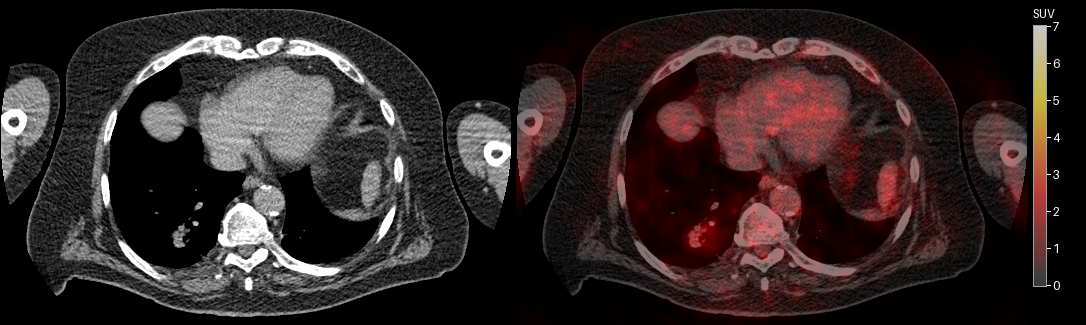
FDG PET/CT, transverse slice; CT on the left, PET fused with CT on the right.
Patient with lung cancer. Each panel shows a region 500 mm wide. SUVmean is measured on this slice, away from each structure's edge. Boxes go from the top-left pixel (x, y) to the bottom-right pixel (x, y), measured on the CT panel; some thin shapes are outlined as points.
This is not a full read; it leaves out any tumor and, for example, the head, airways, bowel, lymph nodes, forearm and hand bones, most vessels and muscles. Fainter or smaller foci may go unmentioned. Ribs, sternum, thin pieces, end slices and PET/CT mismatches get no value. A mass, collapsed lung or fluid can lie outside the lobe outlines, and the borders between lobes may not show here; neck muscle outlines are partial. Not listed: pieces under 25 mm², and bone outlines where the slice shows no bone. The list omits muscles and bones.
Lower chest and upper abdomen.
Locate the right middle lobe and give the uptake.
Outline (172, 64) (177, 65) (179, 73) (176, 91) (166, 98) (144, 104) (130, 129) (112, 140) (118, 116) (132, 93) (144, 81); SUVmean 0.4.
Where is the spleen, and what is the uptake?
At (361, 162) to (379, 206) and (343, 210) to (362, 217); SUVmean 2.0.
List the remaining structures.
Inferior vena cava: (211, 152) to (245, 171)
Right ventricle: (220, 65) to (307, 134); SUVmean 1.4
Left ventricle: (280, 82) to (328, 148); SUVmean 1.5
Liver: (143, 102) to (183, 138)
Right lower lobe: (109, 122) to (243, 268); SUVmean 0.6
Right atrium: (198, 102) to (251, 161); SUVmean 1.2
Myocardium: (261, 76) to (336, 164); SUVmean 1.4
Aorta: (254, 185) to (285, 214); SUVmean 1.4
Left lower lobe: (280, 167) to (377, 263); SUVmean 0.4